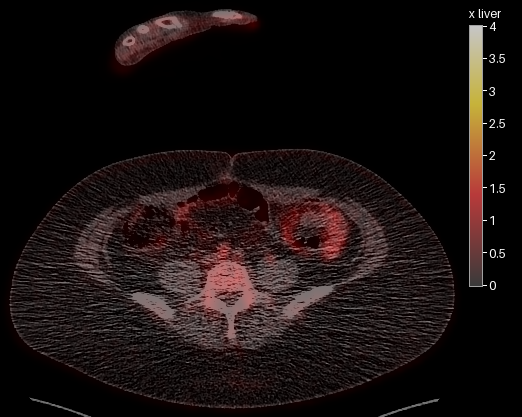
[18F]FDG PET/CT, axial view; fused image.
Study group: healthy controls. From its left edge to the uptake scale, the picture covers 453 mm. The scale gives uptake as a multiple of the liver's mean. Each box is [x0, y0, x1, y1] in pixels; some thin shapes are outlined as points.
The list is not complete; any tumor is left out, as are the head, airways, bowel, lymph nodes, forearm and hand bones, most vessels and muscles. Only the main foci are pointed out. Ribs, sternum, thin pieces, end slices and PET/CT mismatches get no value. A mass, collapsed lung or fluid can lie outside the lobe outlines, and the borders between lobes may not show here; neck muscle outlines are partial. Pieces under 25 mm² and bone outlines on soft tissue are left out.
Lower abdomen, at the iliac crests.
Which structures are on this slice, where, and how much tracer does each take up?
The left common iliac artery is at [234, 247, 244, 257]. Right common iliac artery: [217, 241, 229, 252]. The left common iliac vein is at [217, 253, 230, 259]. IVC: [202, 254, 217, 263]. The left paraspinal muscles are at [237, 310, 282, 346], about 0.2 x liver. The right paraspinal muscles are at [177, 310, 226, 348], about 0.2 x liver. Left psoas muscle, [256, 257, 296, 291], about 0.2 x liver. Right psoas muscle [159, 261, 202, 296]: about 0.2 x liver. Left iliac bone outline 325,284 335,285 332,291 303,306 292,317 283,314 283,307 296,295: about 0.2 x liver. The right iliac bone is at [130, 292, 173, 319], about 0.2 x liver. The vertebra is at outline 220,263 244,267 252,288 269,298 251,300 247,308 240,308 233,315 233,337 228,337 227,315 221,309 211,308 207,303 190,306 187,302 202,292 207,285 208,273, about 0.8 x liver.